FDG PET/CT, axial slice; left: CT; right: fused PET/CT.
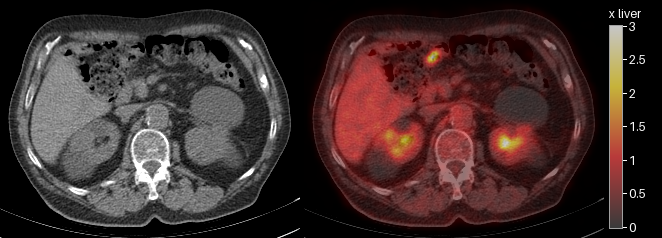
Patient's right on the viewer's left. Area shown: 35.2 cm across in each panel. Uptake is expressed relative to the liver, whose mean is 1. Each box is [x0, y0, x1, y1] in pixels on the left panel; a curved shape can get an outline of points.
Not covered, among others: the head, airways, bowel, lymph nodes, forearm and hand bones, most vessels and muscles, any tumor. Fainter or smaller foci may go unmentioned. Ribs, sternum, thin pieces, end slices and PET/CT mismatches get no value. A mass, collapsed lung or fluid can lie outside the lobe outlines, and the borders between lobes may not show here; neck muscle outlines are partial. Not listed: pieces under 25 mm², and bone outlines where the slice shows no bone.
The slice passes through the abdomen.
Anatomy and uptake:
Left adrenal gland: [177, 109, 187, 111]
Left kidney: [185, 125, 229, 164]; mean uptake 1.4 times the liver's
Right kidney: [63, 119, 119, 174]; mean uptake 0.9 times the liver's
Liver: [30, 56, 110, 163] and [74, 47, 79, 51]; here 1.0 times the whole liver's mean
Pancreas: [129, 78, 147, 96]; mean uptake 0.7 times the liver's
Aorta: [145, 103, 167, 127]; mean uptake 0.9 times the liver's
Inferior vena cava: [116, 105, 137, 117]
Left deep back muscles: [160, 178, 218, 210]; mean uptake 0.4 times the liver's
Right deep back muscles: [93, 184, 146, 213]; mean uptake 0.5 times the liver's
Right psoas: [123, 152, 129, 166]
Vertebrae (parts of two levels): [131, 129, 169, 183] and [141, 174, 162, 199]; mean uptake 0.7 times the liver's
Right ribs: [25, 87, 32, 106] and [28, 149, 39, 167] and [101, 181, 112, 186] and [69, 186, 87, 194]
Left ribs: [261, 78, 267, 88] and [270, 120, 275, 137] and [240, 168, 253, 179]
On PET there is increased uptake at [196, 137, 211, 148], in or next to the left kidney (peak above 3 times the liver's mean, the top of the scale). On PET there is increased uptake at [98, 137, 104, 142], in or next to the right kidney (peak uptake 2.4 times the liver's mean).
There is increased uptake outside the named organs at [125, 53, 132, 60] (peak above 3 times the liver's mean, the top of the scale).